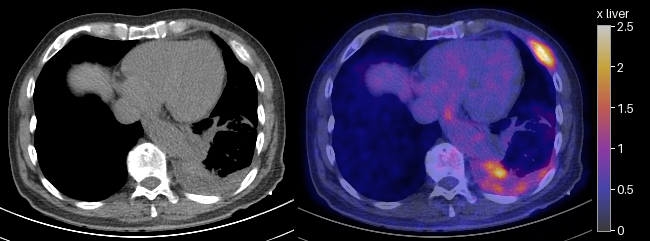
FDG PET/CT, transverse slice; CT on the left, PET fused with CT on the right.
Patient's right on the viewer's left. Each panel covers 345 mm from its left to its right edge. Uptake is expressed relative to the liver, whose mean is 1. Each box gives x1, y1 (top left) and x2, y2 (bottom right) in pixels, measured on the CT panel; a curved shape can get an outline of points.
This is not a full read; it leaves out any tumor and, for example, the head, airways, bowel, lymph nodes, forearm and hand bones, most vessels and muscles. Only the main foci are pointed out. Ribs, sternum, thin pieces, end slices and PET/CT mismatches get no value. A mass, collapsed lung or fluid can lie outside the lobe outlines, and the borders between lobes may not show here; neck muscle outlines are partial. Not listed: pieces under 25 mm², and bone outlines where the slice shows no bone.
Lower chest and upper abdomen.
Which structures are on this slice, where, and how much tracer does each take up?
Structures:
- Liver: x1=75 y1=65 x2=107 y2=94
- Right lower lobe: x1=34 y1=69 x2=142 y2=200; mean uptake 0.4 times the liver's
- Right middle lobe: x1=43 y1=36 x2=136 y2=69; mean uptake 0.3 times the liver's
- Left upper lobe: x1=215 y1=36 x2=256 y2=112; mean uptake 0.3 times the liver's
- Myocardium: outline 198,40 210,42 221,54 225,67 224,81 218,98 207,112 192,120 181,120 172,116 162,101 163,87 175,57; mean uptake 0.5 times the liver's
- Right atrium: x1=119 y1=80 x2=151 y2=113; mean uptake 0.6 times the liver's
- Left ventricle: x1=174 y1=47 x2=217 y2=110; mean uptake 0.6 times the liver's
- Right ventricle: x1=123 y1=41 x2=190 y2=103; mean uptake 0.6 times the liver's
- Aorta: x1=148 y1=122 x2=192 y2=157; mean uptake 0.7 times the liver's
- Inferior vena cava: x1=114 y1=99 x2=139 y2=123; mean uptake 0.7 times the liver's
- Left deep back muscles: x1=156 y1=199 x2=197 y2=217; mean uptake 0.3 times the liver's
- Right deep back muscles: x1=106 y1=200 x2=149 y2=218; mean uptake 0.3 times the liver's
- Sternum: x1=128 y1=25 x2=158 y2=39
- Vertebrae (parts of two levels): x1=131 y1=144 x2=177 y2=202 and x1=152 y1=205 x2=155 y2=215; mean uptake 0.7 times the liver's
- Right ribs: x1=43 y1=39 x2=61 y2=62 and x1=27 y1=79 x2=33 y2=97 and x1=30 y1=116 x2=36 y2=132 and x1=29 y1=146 x2=36 y2=164 and x1=42 y1=179 x2=60 y2=199 and x1=78 y1=202 x2=102 y2=208
- Left ribs: x1=232 y1=42 x2=248 y2=59 and x1=255 y1=75 x2=263 y2=91 and x1=258 y1=106 x2=263 y2=123 and x1=256 y1=134 x2=263 y2=152 and x1=236 y1=170 x2=256 y2=193 and x1=185 y1=193 x2=217 y2=203
Focal uptake in the chest, left of the midline, next to the left upper lobe and a left rib, at x1=235 y1=41 x2=256 y2=67: peak uptake 2.4 times the liver's mean. A focus of increased uptake lies in the chest, left of the midline, at x1=187 y1=162 x2=208 y2=178; peak uptake 2.3 times the liver's mean. Focal uptake in the chest, left of the midline, at x1=196 y1=185 x2=203 y2=190: peak uptake 1.5 times the liver's mean. A focus of increased uptake lies in the chest, left of the midline, at x1=220 y1=185 x2=224 y2=190; peak uptake 1.5 times the liver's mean.